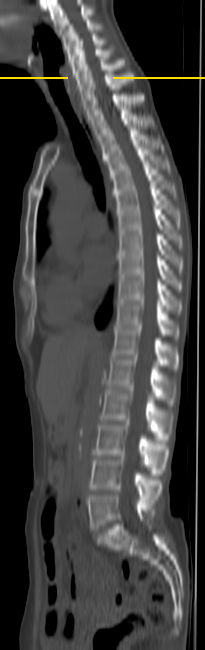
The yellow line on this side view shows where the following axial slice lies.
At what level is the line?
Level: C6.
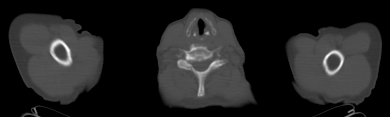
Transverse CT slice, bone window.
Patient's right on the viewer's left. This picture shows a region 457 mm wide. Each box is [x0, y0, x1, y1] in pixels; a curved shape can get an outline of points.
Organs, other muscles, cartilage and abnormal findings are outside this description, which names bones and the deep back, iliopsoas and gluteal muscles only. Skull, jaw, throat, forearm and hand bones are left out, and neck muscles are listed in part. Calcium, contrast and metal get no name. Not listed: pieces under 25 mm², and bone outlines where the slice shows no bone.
[{"structure": "C6 vertebra", "location": "[175, 45, 220, 60] and [196, 68, 214, 79]"}, {"structure": "part of C7", "location": "outline 179,60 185,61 199,72 206,70 211,63 216,60 226,60 226,62 212,67 200,75 186,66 179,66 and [197, 80, 204, 96]"}, {"structure": "left humerus", "location": "[323, 48, 344, 75]"}, {"structure": "right humerus", "location": "[49, 37, 71, 65]"}, {"structure": "left deep back muscles (part)", "location": "[207, 75, 224, 92]"}, {"structure": "right deep back muscles (part)", "location": "[175, 75, 194, 91]"}]